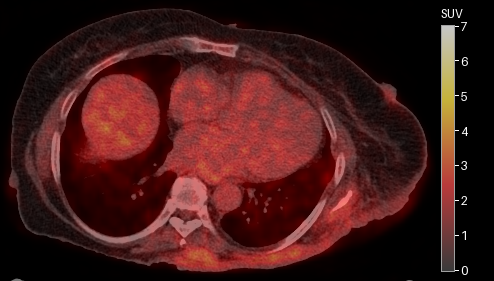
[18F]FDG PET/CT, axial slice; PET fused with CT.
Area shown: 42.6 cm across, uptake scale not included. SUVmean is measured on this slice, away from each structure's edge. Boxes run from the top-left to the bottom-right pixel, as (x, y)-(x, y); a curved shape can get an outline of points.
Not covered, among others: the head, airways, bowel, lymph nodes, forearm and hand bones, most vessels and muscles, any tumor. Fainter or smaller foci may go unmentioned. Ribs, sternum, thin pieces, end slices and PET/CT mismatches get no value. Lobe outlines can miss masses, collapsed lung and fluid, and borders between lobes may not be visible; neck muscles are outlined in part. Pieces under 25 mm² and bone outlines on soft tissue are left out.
Level of the lung bases and upper abdomen.
Liver, (82, 75)-(158, 157), SUVmean 2.5. Left lower lobe (220, 182)-(318, 245): SUVmean 1.2. Right lower lobe, (60, 83)-(175, 234), SUVmean 0.9. The right middle lobe is at outline (151, 55) (170, 57) (178, 62) (178, 73) (169, 86) (164, 122) (160, 122) (156, 94) (138, 77) (122, 71) (103, 74) (91, 82) (99, 72) (116, 63), SUVmean 0.7. Left upper lobe outline (328, 135) (333, 173) (318, 197) (298, 185) (293, 187) (277, 181) (315, 163) (327, 144): SUVmean 1.4. The myocardium is at outline (265, 97) (295, 98) (307, 103) (318, 115) (321, 125) (318, 145) (312, 156) (295, 170) (278, 177) (256, 176) (248, 166) (276, 168) (293, 160) (310, 141) (311, 120) (306, 111) (281, 105) (256, 117) (233, 113) (234, 109), SUVmean 1.7. The left atrium is at (177, 129)-(247, 176), SUVmean 2.2. Right atrium, (170, 72)-(216, 125), SUVmean 2.0. Left ventricle (223, 106)-(310, 167): SUVmean 2.0. Right ventricle, (200, 71)-(292, 110), SUVmean 1.7. Aorta, (213, 183)-(241, 211), SUVmean 2.0. Left deep back muscles, (188, 231)-(222, 254), SUVmean 1.7. Right deep back muscles, (148, 228)-(178, 245), SUVmean 1.4. The left scapula is at (334, 191)-(351, 209). The sternum is at (194, 38)-(235, 55). Vertebra: outline (177, 180) (186, 180) (179, 183) (176, 195) (182, 202) (198, 202) (204, 192) (206, 197) (198, 213) (190, 208) (177, 207) (174, 210) (171, 195) and (170, 220)-(201, 236). The right ribs are at (85, 55)-(121, 77) and (60, 92)-(75, 117) and (51, 134)-(59, 182) and outline (167, 202) (171, 206) (167, 220) (149, 233) (134, 239) (108, 241) (83, 227) (108, 239) (125, 239) (148, 228) (160, 216). Left ribs: (322, 109)-(335, 141) and (334, 157)-(344, 185) and outline (322, 202) (324, 202) (323, 207) (316, 218) (298, 238) (268, 253) (278, 248) and (202, 208)-(216, 234).